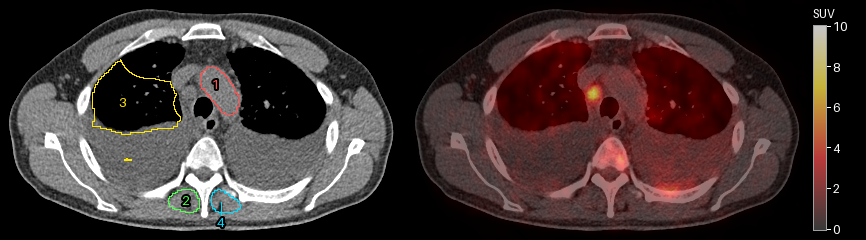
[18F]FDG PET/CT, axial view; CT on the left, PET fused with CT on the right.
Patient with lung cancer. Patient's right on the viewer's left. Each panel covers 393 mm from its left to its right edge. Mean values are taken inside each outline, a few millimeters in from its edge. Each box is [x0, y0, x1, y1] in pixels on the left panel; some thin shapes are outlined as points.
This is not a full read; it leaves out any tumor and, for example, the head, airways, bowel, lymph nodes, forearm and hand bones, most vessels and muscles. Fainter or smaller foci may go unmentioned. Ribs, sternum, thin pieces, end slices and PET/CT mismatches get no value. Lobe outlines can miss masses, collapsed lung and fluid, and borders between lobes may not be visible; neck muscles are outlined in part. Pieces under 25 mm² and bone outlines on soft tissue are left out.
The slice passes through the chest.
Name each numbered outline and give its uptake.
1: aorta, SUVmean 1.4
2: right deep back muscles, SUVmean 0.8
3: right upper lobe, SUVmean 1.6
4: left deep back muscles, SUVmean 0.8
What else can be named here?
Left scapula: outline 356,138 364,142 361,149 349,157 337,180 320,194 313,206 308,209 307,206 313,197 329,185 341,171 349,145
Right scapula: outline 46,133 56,136 63,157 76,177 114,209 98,207 95,195 73,177 60,153 45,146
Sternum: [182, 22, 223, 39]
Vertebrae (parts of two levels): [187, 138, 221, 169] and [187, 175, 195, 180] and [210, 175, 220, 179] and outline 219,178 220,182 209,190 206,198 206,216 201,216 201,197 198,190 186,180 206,183; SUVmean 2.9
Right ribs: [120, 32, 151, 55] and [78, 87, 90, 114] and [81, 139, 105, 180] and outline 184,162 186,172 176,186 164,197 146,198 147,191 172,181 179,174
Left ribs: [254, 36, 284, 57] and [317, 82, 331, 103] and [326, 122, 336, 152] and outline 223,167 233,180 258,192 277,192 308,180 296,194 285,200 243,201 223,175
Focal uptake in the chest, right of the midline, next to the right upper lobe, at [176, 83, 195, 104]: peak SUV 8.1 in this picture. There is a focus of increased uptake in the chest, left of the midline, next to a left rib (peak SUV 4.4 in this picture), at [251, 183, 274, 192]. Focal uptake in the chest, left of the midline, at [241, 105, 254, 121]: peak SUV 3.7 in this picture.